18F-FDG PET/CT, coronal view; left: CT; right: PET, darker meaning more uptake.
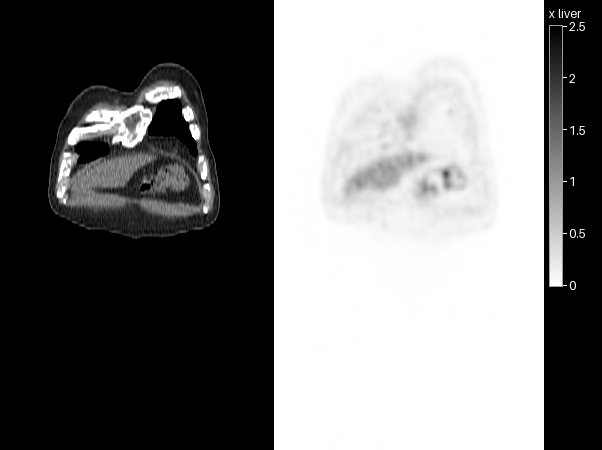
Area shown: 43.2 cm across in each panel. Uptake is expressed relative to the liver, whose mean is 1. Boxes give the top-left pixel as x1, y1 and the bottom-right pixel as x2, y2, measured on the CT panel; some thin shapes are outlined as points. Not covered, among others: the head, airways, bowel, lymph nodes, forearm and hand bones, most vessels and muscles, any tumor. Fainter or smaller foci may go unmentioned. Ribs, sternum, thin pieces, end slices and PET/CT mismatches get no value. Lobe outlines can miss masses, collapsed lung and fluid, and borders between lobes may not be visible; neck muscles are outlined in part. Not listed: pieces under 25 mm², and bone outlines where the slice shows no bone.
The plane lies in the front part of the trunk.
On this slice:
Liver: x1=72 y1=156 x2=151 y2=193; mean uptake on this slice 0.9 times the whole liver's mean
Middle lobe of the right lung: x1=78 y1=144 x2=108 y2=161
Upper lobe of the left lung: x1=149 y1=100 x2=196 y2=152; about 0.1 x liver
Sternum: x1=119 y1=106 x2=147 y2=146
Left rib: x1=190 y1=109 x2=192 y2=118